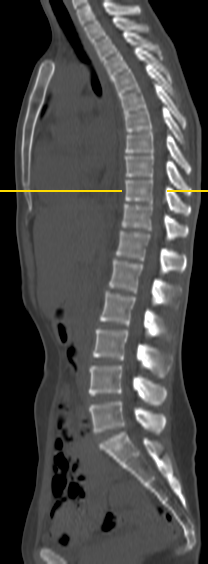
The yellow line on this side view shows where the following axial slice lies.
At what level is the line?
The line crosses the T10 vertebral body.
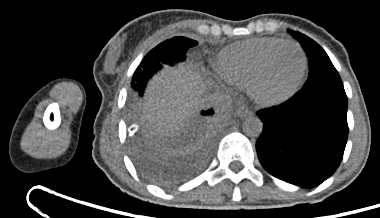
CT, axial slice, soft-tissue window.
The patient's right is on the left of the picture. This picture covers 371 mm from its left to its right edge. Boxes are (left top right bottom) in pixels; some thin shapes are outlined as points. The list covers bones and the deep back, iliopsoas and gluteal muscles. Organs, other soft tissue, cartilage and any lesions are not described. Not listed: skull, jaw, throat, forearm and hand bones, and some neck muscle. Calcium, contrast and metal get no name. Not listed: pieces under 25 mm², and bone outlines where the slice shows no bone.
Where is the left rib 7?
At (347 111 352 129).
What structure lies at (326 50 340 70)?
Left rib 5.
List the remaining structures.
Left rib 6: (344 82 351 97)
Left rib 10: (272 176 298 191)
Right paraspinal muscles: (195 181 232 198)
Left paraspinal muscles: (241 182 281 200)
Right rib 8: (125 158 138 180)
Right rib 6: (118 90 124 107)
Left rib 8: (344 142 351 161)
Left rib 9: (309 178 331 194)
Right humerus: (43 103 60 129)
Part of T9: (233 187 239 200)
Right rib 5: (127 56 140 75)
T10: (208 133 262 185)
Right rib 10: (177 171 208 191)
Right rib 7: (119 122 126 141)
Sternum: (230 28 249 34)
Right rib 9: (148 185 170 198)